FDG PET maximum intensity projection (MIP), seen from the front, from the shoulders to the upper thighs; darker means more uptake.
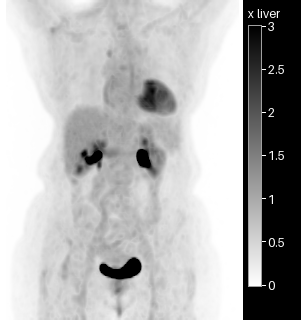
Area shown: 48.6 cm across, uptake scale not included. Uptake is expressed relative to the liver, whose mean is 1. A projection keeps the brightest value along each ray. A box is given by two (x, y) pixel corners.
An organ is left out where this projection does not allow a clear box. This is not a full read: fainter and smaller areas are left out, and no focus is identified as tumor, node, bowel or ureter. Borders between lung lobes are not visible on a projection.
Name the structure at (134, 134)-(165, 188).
Left kidney, peak above 3 times the liver's mean, the top of the scale.
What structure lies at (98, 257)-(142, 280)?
Urinary bladder, peak above 3 times the liver's mean, the top of the scale.
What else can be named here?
Liver: (62, 107)-(145, 183); projected value about 1.1 x the liver's mean
Heart: (97, 67)-(175, 120); peak above 3 times the liver's mean, the top of the scale
Right kidney: (67, 137)-(108, 185); peak above 3 times the liver's mean, the top of the scale